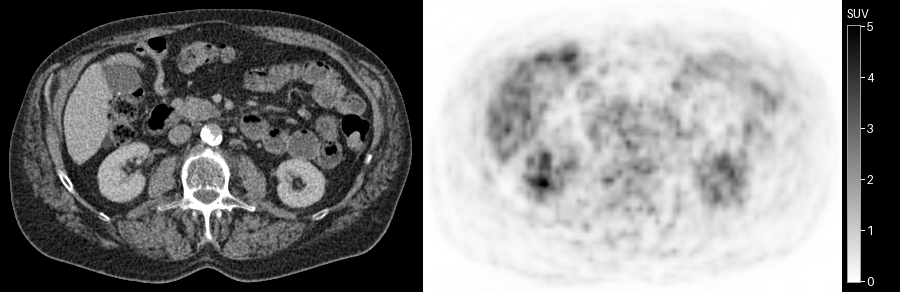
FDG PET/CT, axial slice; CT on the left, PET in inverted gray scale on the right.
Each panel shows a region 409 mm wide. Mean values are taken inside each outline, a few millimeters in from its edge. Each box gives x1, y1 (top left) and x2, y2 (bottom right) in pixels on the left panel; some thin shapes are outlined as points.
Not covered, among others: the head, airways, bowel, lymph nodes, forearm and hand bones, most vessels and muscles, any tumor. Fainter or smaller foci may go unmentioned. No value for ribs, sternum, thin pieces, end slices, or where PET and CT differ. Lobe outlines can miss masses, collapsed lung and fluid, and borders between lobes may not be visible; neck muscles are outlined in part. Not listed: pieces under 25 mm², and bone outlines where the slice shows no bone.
Abdomen.
| Structure | Location | Uptake |
|---|---|---|
| gallbladder | x1=105 y1=63 x2=140 y2=95 | SUVmean 1.5, below the liver |
| left kidney | x1=276 y1=160 x2=325 y2=206 | SUVmean 2.3, similar to the liver |
| right kidney | x1=98 y1=143 x2=149 y2=202 | SUVmean 2.6, similar to the liver |
| liver | x1=64 y1=63 x2=111 y2=163 and x1=107 y1=53 x2=137 y2=65 | SUVmean 2.3 |
| pancreas | x1=179 y1=96 x2=218 y2=120 | SUVmean 1.9, below the liver |
| aorta | x1=201 y1=123 x2=221 y2=143 | SUVmean 1.8, below the liver |
| inferior vena cava | x1=169 y1=124 x2=191 y2=143 | SUVmean 1.5, below the liver |
| left deep back muscles | x1=215 y1=212 x2=295 y2=257 | SUVmean 0.6 |
| right deep back muscles | x1=122 y1=213 x2=201 y2=257 | SUVmean 0.7 |
| left psoas | x1=238 y1=158 x2=264 y2=199 | SUVmean 0.8 |
| right psoas | x1=149 y1=158 x2=174 y2=195 | SUVmean 1.0 |
| vertebra | outline 207,150 218,155 228,167 226,189 229,194 254,207 252,211 241,206 213,208 208,218 211,237 205,236 207,229 201,209 178,205 159,209 184,197 182,166 190,156 | SUVmean 1.8 |
| right ribs | x1=58 y1=170 x2=72 y2=191 and x1=99 y1=213 x2=107 y2=220 | - |
| left rib | x1=313 y1=209 x2=328 y2=219 | - |
Increased uptake in or close to the right kidney lies at x1=114 y1=178 x2=125 y2=187; peak above SUV 5, the top of the scale.